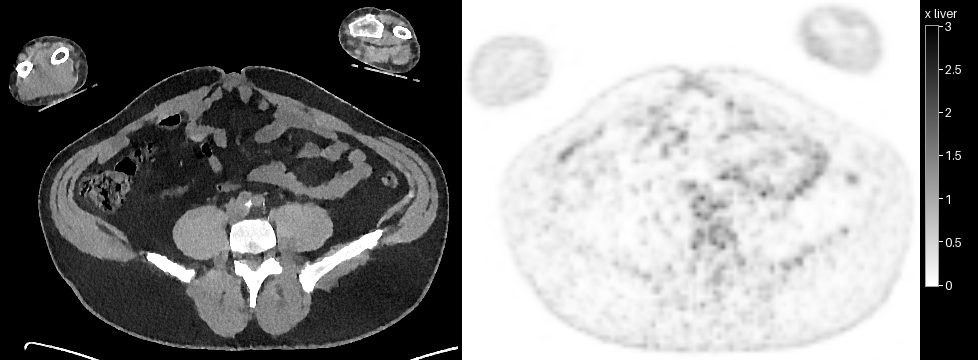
18F-FDG PET/CT, transverse slice; CT on the left, PET in inverted gray scale on the right.
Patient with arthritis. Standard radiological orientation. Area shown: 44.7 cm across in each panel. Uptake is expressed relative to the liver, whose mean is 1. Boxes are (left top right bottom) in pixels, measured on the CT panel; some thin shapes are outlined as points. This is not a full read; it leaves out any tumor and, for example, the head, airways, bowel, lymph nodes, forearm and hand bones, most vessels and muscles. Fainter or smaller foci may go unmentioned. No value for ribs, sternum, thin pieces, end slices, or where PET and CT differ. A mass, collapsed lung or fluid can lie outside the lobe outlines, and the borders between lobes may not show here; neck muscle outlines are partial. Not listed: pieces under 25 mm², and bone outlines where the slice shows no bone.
Lower abdomen, at the iliac crests.
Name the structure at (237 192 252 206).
Right common iliac artery.
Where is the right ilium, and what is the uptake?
Outline 143,251 161,255 175,265 196,271 196,284 186,284 179,277 155,267 146,260; mean uptake 0.3 times the liver's.
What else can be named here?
Left ilium: outline 380,228 383,233 376,245 327,270 320,275 313,290 304,293 300,275 309,266 336,254 367,232; mean uptake 0.5 times the liver's
Left common iliac artery: (251 195 264 206)
Right psoas: (176 207 227 257); mean uptake 0.2 times the liver's
Vertebrae (parts of two levels): (229 222 276 253) and outline 268,260 279,266 280,273 262,281 252,307 249,303 251,286 234,273 235,265 239,263 251,274 256,274 and (274 260 282 270); mean uptake 0.9 times the liver's
Left psoas: (274 204 327 249); mean uptake 0.2 times the liver's
Left gluteus medius: (320 260 366 288)
Right deep back muscles: (197 272 244 331); mean uptake 0.2 times the liver's
Left deep back muscles: (260 275 304 331); mean uptake 0.2 times the liver's